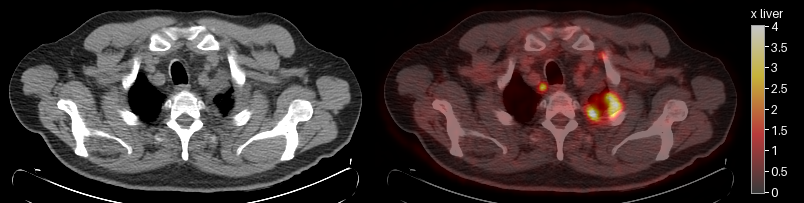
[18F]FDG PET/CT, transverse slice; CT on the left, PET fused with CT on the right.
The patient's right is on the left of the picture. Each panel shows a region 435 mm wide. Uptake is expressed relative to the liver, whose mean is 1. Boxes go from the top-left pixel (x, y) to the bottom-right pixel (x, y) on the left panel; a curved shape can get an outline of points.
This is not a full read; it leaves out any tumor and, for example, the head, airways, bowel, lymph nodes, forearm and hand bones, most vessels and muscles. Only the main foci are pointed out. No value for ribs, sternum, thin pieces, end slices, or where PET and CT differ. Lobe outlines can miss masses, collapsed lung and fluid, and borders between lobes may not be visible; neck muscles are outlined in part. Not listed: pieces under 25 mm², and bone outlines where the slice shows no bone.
The slice passes through the thoracic inlet.
[{"structure": "upper lobe of the right lung", "location": "(129, 75) to (162, 121)", "uptake": "about 0.3 x liver"}, {"structure": "left paraspinal muscles", "location": "(189, 133) to (214, 160)", "uptake": "about 0.4 x liver"}, {"structure": "right paraspinal muscles", "location": "(154, 129) to (179, 156)", "uptake": "about 0.4 x liver"}, {"structure": "left clavicle", "location": "(198, 34) to (220, 50)", "uptake": "about 0.4 x liver"}, {"structure": "right clavicle", "location": "(148, 34) to (169, 51)", "uptake": "about 0.5 x liver"}, {"structure": "left scapula", "location": "outline (297, 99) (307, 100) (311, 104) (312, 113) (307, 120) (300, 121) (295, 126) (298, 144) (292, 157) (282, 158) (286, 139) (280, 135) (257, 138) (255, 142) (245, 145) (257, 135) (270, 132) (287, 113) (290, 104)", "uptake": "about 0.5 x liver"}, {"structure": "right scapula", "location": "outline (60, 99) (73, 101) (89, 128) (120, 138) (129, 145) (130, 152) (114, 138) (87, 135) (83, 139) (86, 154) (76, 153) (71, 117) (58, 107)", "uptake": "about 0.5 x liver"}, {"structure": "sternum", "location": "(163, 26) to (205, 38)"}, {"structure": "vertebrae (parts of two levels)", "location": "(176, 92) to (194, 99) and outline (179, 98) (193, 99) (199, 114) (195, 118) (182, 112) (173, 121) (182, 129) (201, 124) (187, 140) (186, 159) (182, 156) (180, 136) (168, 125) (172, 106)"}, {"structure": "right ribs", "location": "(123, 61) to (138, 89) and (122, 111) to (137, 124)"}, {"structure": "left ribs", "location": "(229, 57) to (244, 85) and (233, 111) to (249, 125)"}]
Focal uptake in the chest, left of the midline, next to a left rib, at (210, 92) to (247, 123): peak above the display maximum of 4 x liver. A focus of increased uptake lies in the lower neck or upper chest, right of the midline, at (163, 82) to (172, 91); up to 3.2 x liver. A focus of increased uptake lies in the lower neck or upper chest, left of the midline, next to a left rib, at (225, 53) to (229, 58); up to 1.7 x liver.